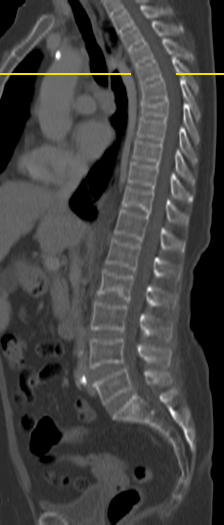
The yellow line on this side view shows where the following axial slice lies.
The line crosses the T5 vertebral body.
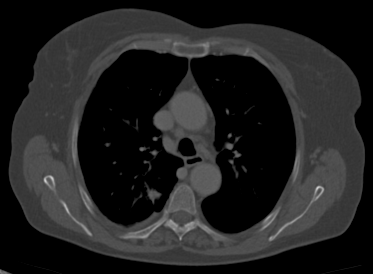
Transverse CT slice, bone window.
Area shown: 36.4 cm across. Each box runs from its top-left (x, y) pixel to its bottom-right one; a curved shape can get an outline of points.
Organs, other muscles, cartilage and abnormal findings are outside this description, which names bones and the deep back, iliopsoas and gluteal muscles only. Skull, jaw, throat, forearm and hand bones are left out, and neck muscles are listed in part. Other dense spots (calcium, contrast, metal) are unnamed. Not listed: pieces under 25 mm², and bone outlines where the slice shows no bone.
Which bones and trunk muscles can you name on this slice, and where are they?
Structures:
T5: (169, 185) to (196, 213) and (165, 220) to (196, 239)
Left rib 3: (245, 49) to (270, 69)
Left rib 4: (292, 151) to (299, 182)
Left rib 5: (258, 208) to (279, 230)
Left rib 6: (194, 213) to (224, 239)
Right rib 4: (72, 122) to (77, 164)
Right rib 5: (80, 186) to (93, 213)
Right rib 6: outline (165, 210) (168, 212) (167, 218) (147, 236) (142, 238) (125, 238) (121, 236) (147, 228) (159, 220)
Sternum: (174, 42) to (208, 56)
Left scapula: (269, 186) to (323, 239)
Right scapula: outline (47, 175) (51, 175) (54, 179) (57, 196) (64, 201) (70, 213) (88, 229) (90, 234) (73, 220) (54, 197) (53, 191) (43, 180)
Left paraspinal muscles: (185, 231) to (211, 247)
Right paraspinal muscles: (149, 231) to (174, 246)